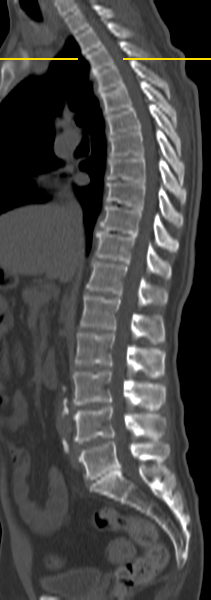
The yellow line on this side view shows where the following axial slice lies.
The slice is at T3.
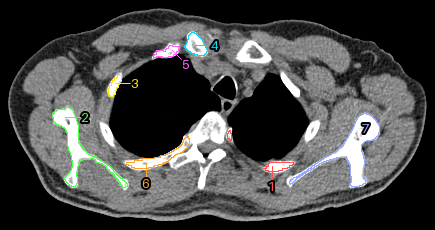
Transverse CT slice, soft-tissue window.
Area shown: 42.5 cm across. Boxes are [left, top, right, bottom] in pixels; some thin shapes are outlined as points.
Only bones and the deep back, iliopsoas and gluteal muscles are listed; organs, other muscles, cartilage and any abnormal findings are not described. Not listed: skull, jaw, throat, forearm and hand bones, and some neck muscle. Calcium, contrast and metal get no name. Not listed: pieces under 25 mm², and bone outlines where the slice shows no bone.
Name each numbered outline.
1: left 3rd rib
2: right scapula
3: right 2nd rib
4: right clavicle
5: right 1st rib
6: right 4th rib
7: left scapula
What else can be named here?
T3 vertebra: [189, 113, 225, 143] and [198, 151, 225, 187]
Part of T4: [171, 145, 203, 167] and [209, 150, 220, 156]
Left 1st rib: [282, 75, 298, 96]
Left 2nd rib: [305, 122, 318, 141]
Right 3rd rib: [102, 123, 113, 145]
Left clavicle: [238, 41, 272, 62]
Left deep back muscles: [208, 162, 244, 187]
Right deep back muscles: [165, 163, 198, 191]